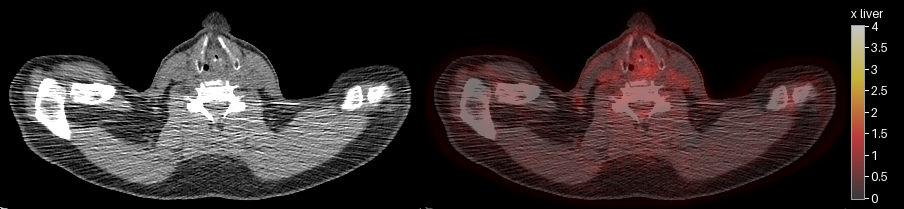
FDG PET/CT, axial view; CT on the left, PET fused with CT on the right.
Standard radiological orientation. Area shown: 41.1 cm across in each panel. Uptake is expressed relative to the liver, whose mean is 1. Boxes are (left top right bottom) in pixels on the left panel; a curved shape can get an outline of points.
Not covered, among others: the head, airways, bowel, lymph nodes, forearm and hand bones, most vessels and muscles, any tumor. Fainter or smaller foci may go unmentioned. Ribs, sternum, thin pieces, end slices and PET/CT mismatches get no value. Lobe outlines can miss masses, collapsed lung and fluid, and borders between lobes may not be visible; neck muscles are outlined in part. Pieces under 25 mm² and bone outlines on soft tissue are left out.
The slice passes through the middle of the neck.
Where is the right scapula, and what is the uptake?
At (35 79 71 139); mean uptake 0.2 times the liver's.
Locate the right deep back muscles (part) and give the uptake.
At (183 121 206 146); mean uptake 0.5 times the liver's.
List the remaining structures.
Left deep back muscles (part): (224 120 243 146); mean uptake 0.5 times the liver's
Left scapula: (367 85 389 106)
Cervical vertebrae (parts of two levels): (207 81 218 83) and (187 81 245 120); mean uptake 0.6 times the liver's
Left clavicle: (341 87 362 108)
Right clavicle: (70 83 115 103); mean uptake 0.4 times the liver's